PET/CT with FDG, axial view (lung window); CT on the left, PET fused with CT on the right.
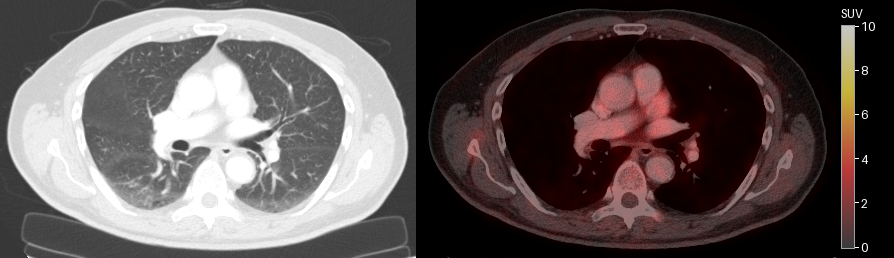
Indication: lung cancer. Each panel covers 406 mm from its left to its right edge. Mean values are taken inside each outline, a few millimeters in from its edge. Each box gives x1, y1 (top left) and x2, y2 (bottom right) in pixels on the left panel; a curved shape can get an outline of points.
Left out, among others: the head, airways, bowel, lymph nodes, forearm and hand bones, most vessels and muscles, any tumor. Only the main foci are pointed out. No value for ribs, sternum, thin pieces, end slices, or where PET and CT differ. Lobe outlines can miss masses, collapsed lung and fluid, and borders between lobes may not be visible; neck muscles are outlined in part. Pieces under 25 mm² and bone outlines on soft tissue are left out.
Thoracic level.
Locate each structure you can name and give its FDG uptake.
Structures:
Left lower lobe: x1=235 y1=149 x2=336 y2=212; SUVmean 0.5
Right lower lobe: x1=101 y1=147 x2=209 y2=209; SUVmean 0.7
Right middle lobe: x1=146 y1=116 x2=153 y2=128
Left upper lobe: x1=217 y1=39 x2=345 y2=151; SUVmean 0.4
Right upper lobe: x1=81 y1=35 x2=216 y2=171; SUVmean 0.4
Aorta: x1=180 y1=75 x2=214 y2=109 and x1=226 y1=156 x2=253 y2=182; SUVmean 1.7
Pulmonary artery: x1=160 y1=112 x2=217 y2=142 and x1=212 y1=66 x2=240 y2=106 and x1=269 y1=146 x2=279 y2=160; SUVmean 1.9
Left deep back muscles: x1=214 y1=218 x2=251 y2=235; SUVmean 0.9
Right deep back muscles: x1=166 y1=216 x2=203 y2=234; SUVmean 1.0
Left scapula: outline 367,151 370,151 372,155 369,167 361,168 359,170 355,180 348,190 329,199 325,199 326,195 332,190 349,184 355,178 358,163
Right scapula: outline 54,139 58,144 60,154 67,164 71,177 85,186 92,187 94,189 93,193 73,181 68,176 63,161 48,151 48,147
Sternum: x1=194 y1=24 x2=225 y2=34
Vertebrae (parts of two levels): outline 207,161 219,166 225,178 223,199 243,216 242,220 226,214 214,217 187,214 179,220 172,219 178,209 194,200 195,175 and x1=204 y1=218 x2=213 y2=226; SUVmean 1.6
Right ribs: x1=77 y1=75 x2=91 y2=95 and x1=72 y1=103 x2=80 y2=120 and x1=77 y1=129 x2=85 y2=155 and outline 92,169 99,173 117,202 124,209 136,214 121,211 107,199 107,196 93,179 and x1=184 y1=188 x2=191 y2=201
Left ribs: x1=323 y1=66 x2=342 y2=85 and x1=344 y1=95 x2=353 y2=112 and x1=343 y1=127 x2=351 y2=149 and outline 334,166 336,166 336,169 334,170 333,179 325,191 302,214 295,214 311,203 318,187 and x1=227 y1=191 x2=233 y2=202